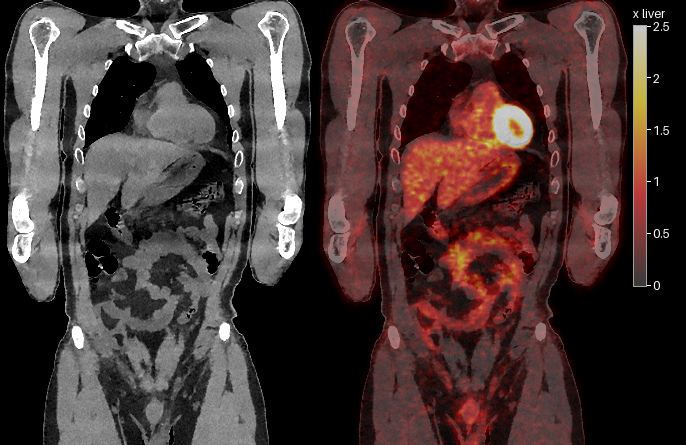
FDG PET/CT, coronal view; left: CT; right: fused PET/CT.
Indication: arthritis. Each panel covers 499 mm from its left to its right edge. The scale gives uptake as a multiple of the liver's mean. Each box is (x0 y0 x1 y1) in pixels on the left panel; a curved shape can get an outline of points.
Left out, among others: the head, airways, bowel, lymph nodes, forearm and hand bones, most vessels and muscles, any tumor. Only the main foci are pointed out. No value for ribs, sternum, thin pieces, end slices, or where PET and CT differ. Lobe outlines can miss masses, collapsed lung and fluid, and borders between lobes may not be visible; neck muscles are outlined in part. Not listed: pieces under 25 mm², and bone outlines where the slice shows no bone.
The plane lies in the front part of the trunk.
| Structure | Location | Uptake |
|---|---|---|
| liver | (84 134 190 224) | here 1.0 times the whole liver's mean |
| right middle lobe | (84 96 135 145) | mean uptake 0.2 times the liver's |
| left upper lobe | outline 196,54 202,56 207,62 213,78 219,84 232,131 230,145 227,140 229,139 227,136 229,127 222,119 222,116 187,88 175,64 178,60 | mean uptake 0.2 times the liver's |
| right upper lobe | (95 56 154 96) | mean uptake 0.2 times the liver's |
| stomach | (135 150 204 205) | mean uptake 0.7 times the liver's |
| myocardium | outline 185,102 196,102 204,106 213,116 215,133 210,140 204,143 195,143 178,129 176,124 177,111 | above 2.5 times the liver's mean, the top of the scale |
| right atrium | (132 99 146 129) | mean uptake 0.6 times the liver's |
| left ventricle | (185 109 211 139) | mean uptake 2.3 times the liver's |
| right ventricle | (146 84 189 143) | mean uptake 1.0 times the liver's |
| left iliopsoas | (210 346 212 366) | - |
| right iliopsoas | (83 347 96 378) | - |
| left ilium | (220 322 229 339) | mean uptake 0.2 times the liver's |
| right ilium | (72 326 82 348) | mean uptake 0.3 times the liver's |
| left clavicle | (169 14 207 36) | mean uptake 0.2 times the liver's |
| right clavicle | (116 19 145 36) | - |
| left humerus | (258 10 288 130) and (278 191 300 224) | mean uptake 0.1 times the liver's |
| right humerus | (29 16 57 134) and (12 191 33 231) | mean uptake 0.2 times the liver's |
| sternum | (136 32 179 59) | - |
| right ribs | (124 42 130 53) and (105 60 111 69) and (92 85 96 94) and (83 104 89 116) and (77 126 83 139) and (75 149 83 163) | - |
| left ribs | (190 42 193 50) and (206 57 212 66) and (220 84 225 94) and (228 105 232 116) and (232 130 237 141) and (235 151 242 165) and (235 177 242 189) | - |